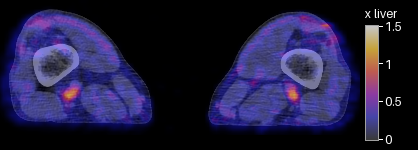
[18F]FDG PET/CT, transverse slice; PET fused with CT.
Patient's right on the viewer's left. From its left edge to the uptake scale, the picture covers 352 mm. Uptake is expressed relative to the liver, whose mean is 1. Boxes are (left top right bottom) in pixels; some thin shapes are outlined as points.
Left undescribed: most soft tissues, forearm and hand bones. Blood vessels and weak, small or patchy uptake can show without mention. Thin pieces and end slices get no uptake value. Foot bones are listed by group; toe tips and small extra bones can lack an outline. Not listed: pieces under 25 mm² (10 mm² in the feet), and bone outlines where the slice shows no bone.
Thigh level.
Anatomy and uptake:
Left femur: (280 49 322 88); mean uptake 0.1 times the liver's
Right femur: (33 44 78 86); mean uptake 0.1 times the liver's